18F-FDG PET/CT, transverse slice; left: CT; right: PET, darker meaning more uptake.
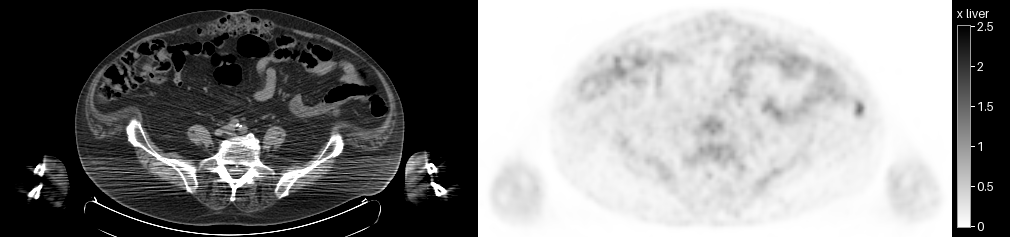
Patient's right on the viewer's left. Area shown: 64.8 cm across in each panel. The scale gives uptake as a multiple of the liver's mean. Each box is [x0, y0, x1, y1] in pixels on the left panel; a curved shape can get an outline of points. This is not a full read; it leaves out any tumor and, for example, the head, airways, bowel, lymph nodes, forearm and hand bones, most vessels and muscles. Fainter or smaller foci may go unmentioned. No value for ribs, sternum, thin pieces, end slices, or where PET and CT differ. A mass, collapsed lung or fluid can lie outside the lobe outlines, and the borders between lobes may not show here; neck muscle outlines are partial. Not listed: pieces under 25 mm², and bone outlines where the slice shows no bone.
Level of the iliac crests.
The left common iliac artery is at [238, 125, 246, 133]. Right common iliac artery at [229, 118, 238, 128]. The right common iliac vein is at [215, 126, 228, 135]. The left deep back muscles are at [238, 187, 273, 211], mean uptake 0.3 times the liver's. The right deep back muscles are at [198, 177, 228, 208], mean uptake 0.2 times the liver's. Left gluteus medius outline 329,159 332,160 333,166 324,177 308,187 293,190 293,186 300,179: mean uptake 0.2 times the liver's. Right gluteus medius outline 136,150 172,168 181,180 180,187 144,166 136,157: mean uptake 0.3 times the liver's. Left psoas [263, 127, 284, 149]: mean uptake 0.4 times the liver's. Right psoas, [188, 126, 211, 147], mean uptake 0.3 times the liver's. Right iliacus: [165, 153, 178, 157]. Left ilium outline 334,134 338,134 341,138 341,151 298,177 287,193 279,197 275,189 282,177 286,173 309,166 320,156: mean uptake 0.4 times the liver's. Right ilium outline 132,120 139,123 146,141 159,155 184,162 194,168 197,186 194,191 187,190 183,179 174,168 129,140 127,127: mean uptake 0.4 times the liver's. Vertebra, outline 240,141 254,146 259,161 269,169 259,176 253,175 250,182 238,186 235,189 234,199 231,200 230,184 225,180 220,180 221,177 216,171 211,171 201,162 213,157 228,142, mean uptake 0.7 times the liver's.